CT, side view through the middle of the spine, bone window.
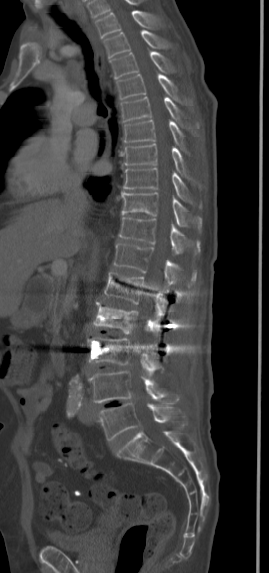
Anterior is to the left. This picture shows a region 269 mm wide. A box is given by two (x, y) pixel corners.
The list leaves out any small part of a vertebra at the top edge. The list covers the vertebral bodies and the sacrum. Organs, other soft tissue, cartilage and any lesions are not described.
T1: (88, 0)-(109, 16) (cut by the top edge). T2 at (97, 15)-(118, 34). T3 at (106, 35)-(128, 55). The T4 vertebra is at (112, 55)-(136, 76). T5: (117, 76)-(145, 97). T6 at (122, 99)-(150, 120). The T7 vertebra is at (125, 121)-(155, 141). The T8 vertebra is at (125, 145)-(156, 165). T9 at (125, 169)-(157, 189). The T10 vertebra is at (123, 193)-(157, 214). T11: (120, 218)-(156, 242). The T12 vertebra is at (114, 244)-(151, 270). L1: (105, 277)-(144, 302). L2: (97, 307)-(135, 332). The L3 vertebra is at (90, 338)-(130, 364). L4 at (91, 371)-(130, 402). The L5 vertebra is at (100, 403)-(138, 438). The sacrum and coccyx are at (116, 431)-(208, 562).